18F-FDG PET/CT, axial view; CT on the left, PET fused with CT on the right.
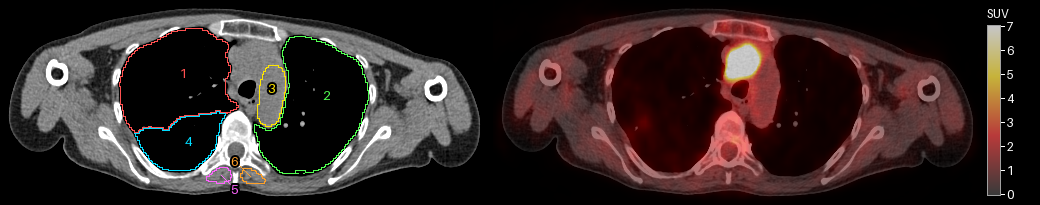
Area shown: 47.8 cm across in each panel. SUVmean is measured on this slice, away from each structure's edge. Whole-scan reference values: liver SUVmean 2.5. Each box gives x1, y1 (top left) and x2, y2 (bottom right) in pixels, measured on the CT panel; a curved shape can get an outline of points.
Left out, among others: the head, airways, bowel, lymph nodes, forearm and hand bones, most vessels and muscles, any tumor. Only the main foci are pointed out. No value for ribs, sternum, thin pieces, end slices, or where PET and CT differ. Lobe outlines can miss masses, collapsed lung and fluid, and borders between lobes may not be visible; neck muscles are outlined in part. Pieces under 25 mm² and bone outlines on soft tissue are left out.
Thoracic level.
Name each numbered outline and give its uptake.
1: right upper lobe, SUVmean 0.5, well below the liver
2: left upper lobe, SUVmean 0.4, well below the liver
3: aorta, SUVmean 1.6, below the liver
4: right lower lobe, SUVmean 0.7, well below the liver
5: right deep back muscles, SUVmean 1.2
6: left deep back muscles, SUVmean 1.0
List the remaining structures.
Left lower lobe: x1=296 y1=171 x2=308 y2=175
Left humerus: x1=425 y1=75 x2=446 y2=100; SUVmean 0.7
Right humerus: x1=46 y1=59 x2=67 y2=85; SUVmean 1.2
Left scapula: outline 383,125 390,127 389,135 383,140 374,141 363,152 357,166 336,181 329,183 329,178 343,174 356,161
Right scapula: outline 100,126 105,126 111,131 135,170 146,177 148,181 142,180 133,172 126,156 113,141 103,138 99,134
Sternum: x1=220 y1=19 x2=276 y2=40
Vertebrae (parts of two levels): x1=223 y1=111 x2=250 y2=133 and outline 223,133 232,136 248,134 248,149 268,172 263,175 250,164 231,166 222,163 203,173 222,152 and x1=232 y1=171 x2=238 y2=183
Right ribs: x1=159 y1=28 x2=178 y2=36 and x1=126 y1=44 x2=138 y2=53 and x1=112 y1=70 x2=119 y2=84 and x1=115 y1=104 x2=121 y2=123 and outline 218,141 221,148 216,159 203,172 189,175 188,177 160,177 155,175 140,161 134,150 134,147 139,148 150,163 159,170 171,176 184,176 196,170 212,155
Left ribs: x1=320 y1=39 x2=335 y2=46 and x1=357 y1=56 x2=367 y2=67 and x1=369 y1=85 x2=375 y2=103 and x1=359 y1=119 x2=367 y2=140 and x1=251 y1=140 x2=268 y2=169 and x1=331 y1=147 x2=350 y2=170
There is a focus of increased uptake in the chest, near the midline, next to the right upper lobe and the aorta (peak above SUV 7, the top of the scale), at x1=231 y1=42 x2=267 y2=82.